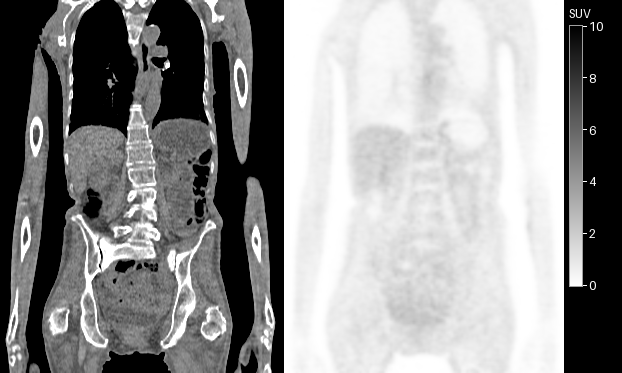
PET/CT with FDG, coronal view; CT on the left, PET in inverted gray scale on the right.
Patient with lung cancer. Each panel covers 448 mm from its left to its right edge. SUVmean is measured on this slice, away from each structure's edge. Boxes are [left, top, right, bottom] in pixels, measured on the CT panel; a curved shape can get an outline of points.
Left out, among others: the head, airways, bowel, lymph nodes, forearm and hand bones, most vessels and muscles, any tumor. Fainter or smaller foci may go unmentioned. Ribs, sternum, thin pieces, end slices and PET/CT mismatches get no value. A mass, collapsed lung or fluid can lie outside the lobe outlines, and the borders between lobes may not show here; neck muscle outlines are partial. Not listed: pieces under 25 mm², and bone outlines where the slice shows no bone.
The plane lies in the middle of the trunk.
Urinary bladder [101, 302, 148, 327]: peak SUV 2.6 in this picture. Right kidney, [90, 150, 122, 186], SUVmean 1.9. Liver, [69, 126, 122, 194], SUVmean 1.8. The left lower lobe is at [152, 69, 206, 126], SUVmean 0.7. Right lower lobe, [68, 45, 137, 134], SUVmean 0.4. Right middle lobe: [73, 64, 77, 74]. Left upper lobe [146, 0, 203, 102]: SUVmean 0.3. Right upper lobe, [73, 0, 127, 63], SUVmean 0.3. Stomach [153, 118, 209, 158]: SUVmean 0.7. Aorta, [144, 82, 159, 121] and [142, 26, 159, 44], SUVmean 1.4. The pulmonary artery is at [154, 45, 166, 55], SUVmean 1.5. The left gluteus maximus is at [205, 354, 213, 365]. Right gluteus maximus: [57, 341, 70, 361]. Left gluteus medius [195, 232, 222, 303]: SUVmean 0.7. The right gluteus medius is at [57, 227, 82, 303], SUVmean 0.7. The left gluteus minimus is at outline 193,264 194,275 200,290 206,298 206,303 201,303 194,291 193,279 191,278. Left psoas, outline 158,172 163,200 171,221 171,230 167,230 161,220 160,201 158,200 158,193 160,192, SUVmean 0.6. Left iliacus at [177, 236, 193, 250]. The right psoas is at [103, 171, 124, 220], SUVmean 1.0. The left ilium, acetabulum and ischium are at outline 208,219 213,221 215,228 208,231 202,238 189,264 190,286 195,296 192,312 185,319 183,331 180,335 174,337 173,344 167,348 161,348 160,339 168,333 171,327 172,309 179,290 179,283 175,276 177,255 190,251 196,245 205,230, SUVmean 1.1. The right ilium and ischium are at outline 75,214 82,217 85,226 96,236 94,243 98,247 99,260 97,265 99,271 94,274 89,284 91,285 94,306 96,307 97,329 107,339 105,348 95,346 89,342 81,329 79,300 81,299 81,292 85,288 86,246 81,229 70,218, SUVmean 1.1. Sacrum [100, 238, 154, 269] and [168, 253, 171, 261]: SUVmean 1.3. Left femur [201, 306, 225, 340]: SUVmean 0.9. Right femur, [49, 307, 67, 335], SUVmean 0.7. Left humerus [234, 58, 247, 108]: SUVmean 0.8. Right humerus, [30, 116, 42, 155], SUVmean 0.7. Left scapula [204, 0, 223, 21]: SUVmean 0.9. The right scapula is at outline 61,0 71,0 72,2 89,0 74,6 67,15 63,30 64,46 60,46 58,37 63,35 63,21 65,15 70,10 70,6. The vertebrae (parts of 11 levels) are at [119, 0, 133, 6] and [139, 0, 149, 6] and [127, 13, 143, 29] and [128, 28, 141, 42] and [133, 105, 139, 108] and [130, 109, 143, 125] and [127, 126, 150, 143] and [125, 144, 154, 164] and [128, 167, 156, 185] and [128, 187, 156, 207] and [123, 206, 156, 226] and [114, 225, 159, 243], SUVmean 1.4. The right ribs are at [78, 2, 93, 18] and [123, 9, 124, 14] and [70, 34, 74, 46] and [69, 56, 71, 68] and [69, 75, 72, 85] and [69, 90, 72, 100] and [67, 107, 70, 115] and [65, 126, 67, 136] and [64, 154, 67, 164] and [70, 184, 72, 190]. Left ribs: [188, 0, 192, 3] and [201, 21, 206, 38] and [204, 47, 207, 57] and [205, 66, 207, 76] and [204, 81, 207, 91] and [203, 94, 206, 104] and [205, 111, 211, 123] and [210, 131, 214, 141].